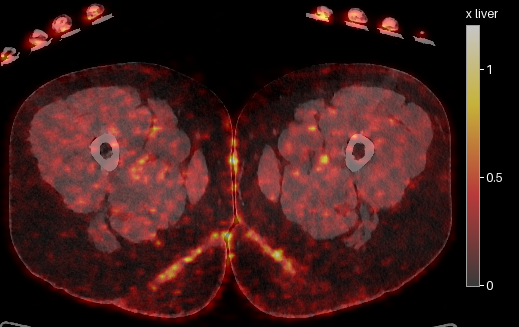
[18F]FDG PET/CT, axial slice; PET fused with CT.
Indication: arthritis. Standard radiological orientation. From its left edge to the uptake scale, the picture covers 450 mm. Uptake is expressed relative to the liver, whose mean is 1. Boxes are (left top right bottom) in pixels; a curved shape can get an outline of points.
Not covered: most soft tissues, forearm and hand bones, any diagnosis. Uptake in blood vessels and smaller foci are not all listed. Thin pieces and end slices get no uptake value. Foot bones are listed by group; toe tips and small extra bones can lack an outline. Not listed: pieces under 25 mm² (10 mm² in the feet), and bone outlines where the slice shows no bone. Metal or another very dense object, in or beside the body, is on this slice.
Thighs.
[{"structure": "left femur", "location": "(345 132 374 171)", "uptake": "mean uptake 0.2 times the liver's"}, {"structure": "right femur", "location": "(90 130 119 171)", "uptake": "mean uptake 0.1 times the liver's"}]